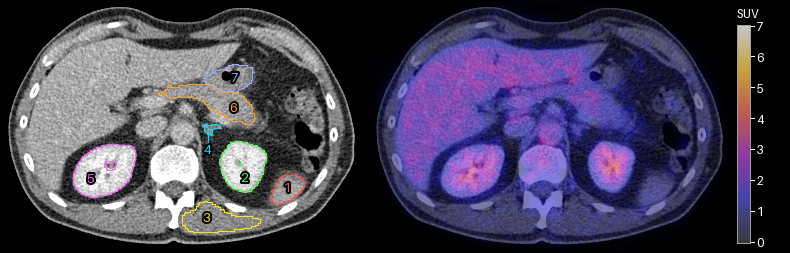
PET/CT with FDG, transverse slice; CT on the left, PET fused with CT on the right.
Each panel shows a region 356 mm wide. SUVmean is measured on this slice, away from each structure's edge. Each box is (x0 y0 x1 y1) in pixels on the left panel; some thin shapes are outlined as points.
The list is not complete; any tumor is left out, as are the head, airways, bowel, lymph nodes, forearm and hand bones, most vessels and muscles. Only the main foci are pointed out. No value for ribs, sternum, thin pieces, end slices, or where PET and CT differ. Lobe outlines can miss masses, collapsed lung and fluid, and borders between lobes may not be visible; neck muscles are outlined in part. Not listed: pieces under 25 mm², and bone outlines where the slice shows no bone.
The slice passes through the abdomen.
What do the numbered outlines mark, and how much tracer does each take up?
1: spleen
2: left kidney, mean SUV 2.6, above the liver
3: left paraspinal muscles, mean SUV 0.7
4: left adrenal
5: right kidney, mean SUV 2.5, similar to the liver
6: pancreas, mean SUV 1.8, below the liver
7: stomach with its contents, mean SUV 1.1, below the liver
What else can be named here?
Liver: outline 110,38 129,39 161,50 204,49 232,42 237,42 238,46 231,57 204,77 169,86 133,86 123,98 108,104 110,112 124,116 123,123 71,152 64,159 60,186 48,188 39,177 27,141 28,125 42,81 71,50; mean SUV 2.2
Aorta: (170 122 194 144); mean SUV 2.1, similar to the liver
IVC: (136 116 166 137); mean SUV 1.6, below the liver
Portal or splenic vein: (138 95 171 108) and (210 110 229 124)
Right paraspinal muscles: (91 201 167 231); mean SUV 0.6
Vertebrae (parts of two levels): (152 145 197 185) and (155 190 163 208) and (185 190 194 206) and outline 184,196 189,201 189,205 181,207 177,215 177,226 172,228 168,224 173,218 173,212 167,206 162,206 162,201 164,198 169,198 172,205 177,206 179,199
Right ribs: (44 58 50 64) and (30 84 38 97) and (21 116 26 126) and (24 153 32 169) and (48 193 64 205) and (102 202 123 208)
Left ribs: (327 93 334 108) and (330 127 337 140) and (316 169 326 185) and (279 202 295 214) and (225 204 244 211)